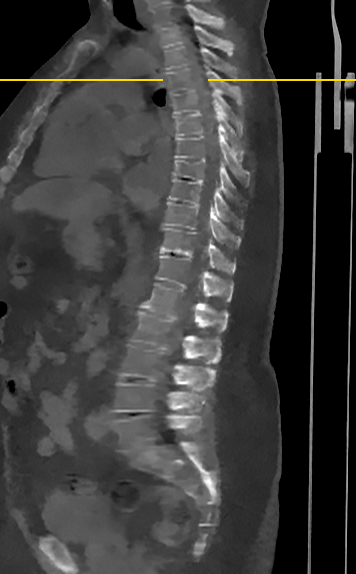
The yellow line on this side view shows where the following axial slice lies.
The slice is at T4.
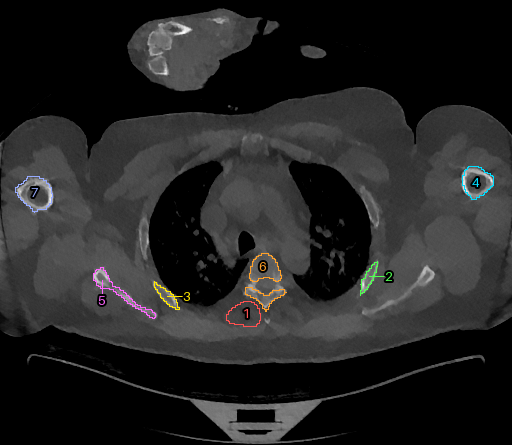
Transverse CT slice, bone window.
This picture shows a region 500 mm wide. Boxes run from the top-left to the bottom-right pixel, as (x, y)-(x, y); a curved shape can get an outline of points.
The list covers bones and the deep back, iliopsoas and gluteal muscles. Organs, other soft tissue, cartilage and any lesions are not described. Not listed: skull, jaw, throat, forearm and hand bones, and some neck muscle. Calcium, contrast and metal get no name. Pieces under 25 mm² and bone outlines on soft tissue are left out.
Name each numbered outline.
1: right deep back muscles
2: left 4th rib
3: right 4th rib
4: left humerus
5: right scapula
6: T4 vertebra
7: right humerus
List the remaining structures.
Left 3rd rib: (360, 187)-(377, 227)
Right 2nd rib: (178, 167)-(185, 173)
Right 3rd rib: (140, 217)-(148, 260)
Sternum: (244, 134)-(267, 144)
Left scapula: outline (424, 266) (429, 266) (435, 273) (435, 278) (429, 285) (414, 289) (409, 297) (374, 314) (364, 314) (365, 309) (374, 309) (384, 302) (400, 298) (405, 290) (416, 283)
Left deep back muscles: (271, 301)-(303, 327)